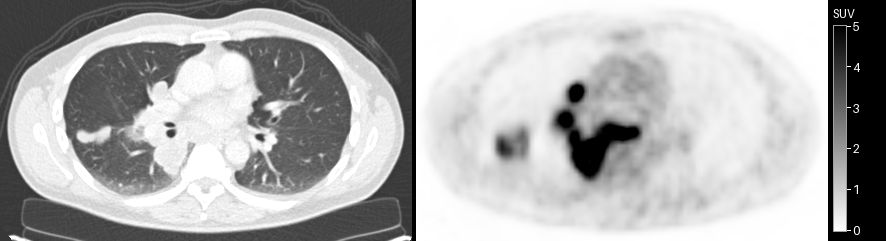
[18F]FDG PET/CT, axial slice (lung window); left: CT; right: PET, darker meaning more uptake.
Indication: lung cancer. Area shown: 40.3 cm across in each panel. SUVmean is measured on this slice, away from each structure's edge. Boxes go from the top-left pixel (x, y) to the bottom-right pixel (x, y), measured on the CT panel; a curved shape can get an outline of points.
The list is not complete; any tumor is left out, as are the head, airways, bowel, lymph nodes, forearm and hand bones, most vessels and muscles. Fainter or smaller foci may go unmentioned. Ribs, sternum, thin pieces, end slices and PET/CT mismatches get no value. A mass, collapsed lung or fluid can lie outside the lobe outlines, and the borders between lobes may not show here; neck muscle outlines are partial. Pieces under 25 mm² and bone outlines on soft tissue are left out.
Chest.
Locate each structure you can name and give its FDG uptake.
Left lower lobe (235, 128) to (346, 194): SUVmean 0.5. Right lower lobe, (97, 128) to (158, 189) and (72, 138) to (79, 159), SUVmean 0.5. The right middle lobe is at (122, 99) to (143, 125). Left upper lobe (221, 36) to (351, 135): SUVmean 0.4. The right upper lobe is at (63, 42) to (205, 140), SUVmean 0.3. The left atrium is at (198, 102) to (234, 126), SUVmean 1.4. Aorta (179, 59) to (215, 92) and (226, 141) to (249, 163): SUVmean 1.6. The pulmonary artery is at (216, 55) to (248, 86) and (156, 113) to (169, 121), SUVmean 1.5. Left deep back muscles, (210, 196) to (252, 218), SUVmean 1.0. Right deep back muscles (161, 196) to (198, 218): SUVmean 0.7. Left scapula at (344, 128) to (377, 178). Right scapula at outline (36, 124) (41, 125) (43, 128) (50, 153) (70, 173) (70, 178) (53, 160) (47, 147) (36, 139) (34, 135). Sternum at (191, 30) to (228, 41). Vertebrae (parts of three levels) at (186, 145) to (226, 180) and (189, 184) to (198, 189) and (212, 185) to (222, 189) and (189, 189) to (223, 208) and (201, 213) to (205, 218). Right ribs: (66, 58) to (83, 81) and (53, 99) to (61, 121) and (56, 128) to (68, 152) and (75, 162) to (97, 189) and outline (183, 173) (187, 176) (188, 182) (174, 196) (161, 202) (143, 205) (132, 205) (127, 201) (169, 191) (181, 182). Left ribs at (320, 47) to (342, 69) and (350, 88) to (359, 111) and (350, 122) to (359, 144) and (326, 156) to (346, 184) and outline (228, 172) (229, 182) (248, 195) (274, 202) (295, 203) (285, 208) (272, 208) (246, 202) (223, 184) (223, 178).
Increased uptake in the chest, right of the midline, next to the spine covers (138, 108) to (225, 180) (peak above SUV 5, the top of the scale). There is a focus of increased uptake in the chest, right of the midline, next to the right upper lobe (peak above SUV 5, the top of the scale), at (151, 83) to (169, 105). Focal uptake in the right lung field, in or next to the right lower lobe, at (81, 138) to (97, 156): peak SUV 4.4 in this picture.